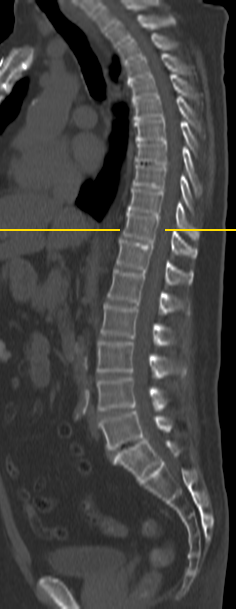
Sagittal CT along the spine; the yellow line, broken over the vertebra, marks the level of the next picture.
Level: T11.
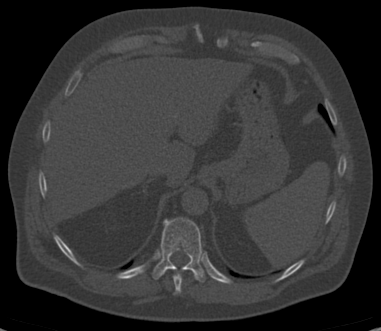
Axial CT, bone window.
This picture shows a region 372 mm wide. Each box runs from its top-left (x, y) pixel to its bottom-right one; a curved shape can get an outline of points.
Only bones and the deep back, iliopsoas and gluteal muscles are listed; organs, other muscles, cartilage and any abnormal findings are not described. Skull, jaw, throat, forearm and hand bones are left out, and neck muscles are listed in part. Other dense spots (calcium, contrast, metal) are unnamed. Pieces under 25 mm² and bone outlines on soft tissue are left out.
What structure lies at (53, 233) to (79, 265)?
Right rib 10.
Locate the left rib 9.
At (325, 201) to (335, 223).
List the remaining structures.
Left paraspinal muscles: (184, 277) to (252, 302)
Left rib 10: (276, 258) to (304, 280)
Right rib 9: (39, 170) to (46, 197)
Left rib 11: (201, 253) to (232, 283)
Right rib 8: (42, 120) to (49, 142)
Right rib 7: (65, 72) to (81, 94)
Right paraspinal muscles: (110, 275) to (172, 294)
Right rib 11: (116, 266) to (146, 277) and (153, 251) to (159, 259)
Left rib 7: (325, 98) to (337, 123)
Left rib 8: (339, 155) to (346, 174)
Part of T10: (174, 275) to (181, 292)
T11: (153, 216) to (204, 282)